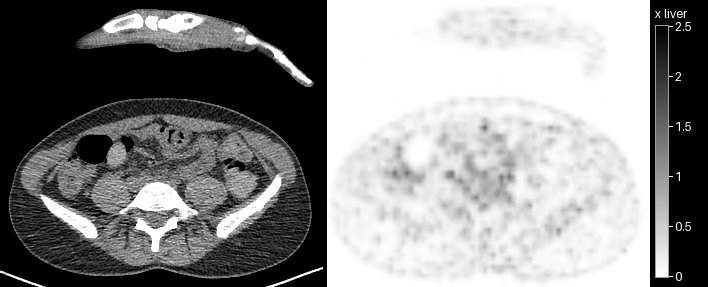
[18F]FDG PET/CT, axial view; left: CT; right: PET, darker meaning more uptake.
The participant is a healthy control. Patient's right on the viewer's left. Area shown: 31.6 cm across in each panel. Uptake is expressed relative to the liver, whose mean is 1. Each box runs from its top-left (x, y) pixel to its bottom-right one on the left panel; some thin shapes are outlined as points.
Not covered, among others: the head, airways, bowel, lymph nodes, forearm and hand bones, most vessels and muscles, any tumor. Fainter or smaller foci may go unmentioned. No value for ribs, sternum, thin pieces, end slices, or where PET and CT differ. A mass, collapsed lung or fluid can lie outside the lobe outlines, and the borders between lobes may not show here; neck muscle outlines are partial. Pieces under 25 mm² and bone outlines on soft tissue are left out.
Level of the iliac crests.
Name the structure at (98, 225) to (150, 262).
Right paraspinal muscles, about 0.2 x liver.
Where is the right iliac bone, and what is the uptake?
Outline (43, 197) (88, 220) (96, 236) (84, 235) (55, 215); about 0.3 x liver.
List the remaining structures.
Left paraspinal muscles: (161, 230) to (214, 262); about 0.2 x liver
Right iliac artery: (140, 171) to (150, 178)
Right psoas muscle: (92, 174) to (130, 210); about 0.2 x liver
Left psoas muscle: (184, 177) to (223, 207); about 0.2 x liver
Left iliac vein: (144, 176) to (177, 185)
Left iliac bone: outline (275, 177) (279, 177) (279, 187) (262, 209) (249, 215) (227, 235) (218, 235) (221, 220) (254, 202); about 0.4 x liver
Vertebra: (120, 182) to (197, 218) and outline (172, 217) (177, 217) (176, 226) (163, 232) (157, 240) (157, 249) (152, 249) (152, 236) (145, 230) (137, 229) (138, 220) (142, 220) (148, 227) (160, 228); about 0.7 x liver
Left common iliac artery: (172, 174) to (179, 179)
Right iliac vein: (128, 176) to (142, 190)